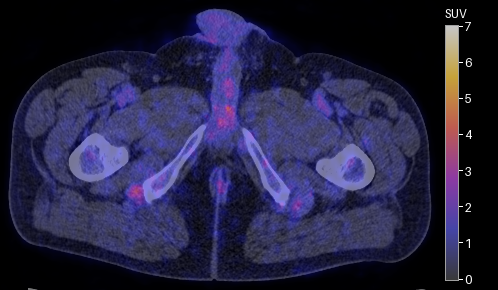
PET/CT with FDG, transverse slice; PET fused with CT.
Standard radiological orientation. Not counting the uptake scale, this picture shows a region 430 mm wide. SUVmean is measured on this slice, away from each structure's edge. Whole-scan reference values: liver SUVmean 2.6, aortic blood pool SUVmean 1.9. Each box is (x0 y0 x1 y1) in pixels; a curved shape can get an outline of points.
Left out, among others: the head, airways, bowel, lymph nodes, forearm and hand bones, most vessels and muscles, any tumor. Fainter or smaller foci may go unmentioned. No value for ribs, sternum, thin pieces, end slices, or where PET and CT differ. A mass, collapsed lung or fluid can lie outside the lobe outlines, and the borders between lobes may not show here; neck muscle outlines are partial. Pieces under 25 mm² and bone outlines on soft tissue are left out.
Pelvis.
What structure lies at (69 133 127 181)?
Right femur, SUVmean about 1.1.
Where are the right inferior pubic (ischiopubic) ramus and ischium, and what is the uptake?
Outline 201,125 205,128 199,144 186,157 172,184 165,193 147,202 143,183 172,162; SUVmean about 1.5.
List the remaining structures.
Left femur: (317 144 374 190); SUVmean about 1.0
Left inferior pubic (ischiopubic) ramus and ischium: outline 243,128 252,135 272,170 288,188 285,204 276,202 264,187 260,171 244,144; SUVmean about 1.3
Right gluteus maximus: (44 192 185 258); SUVmean about 0.6
Left gluteus maximus: (249 206 392 261); SUVmean about 0.6